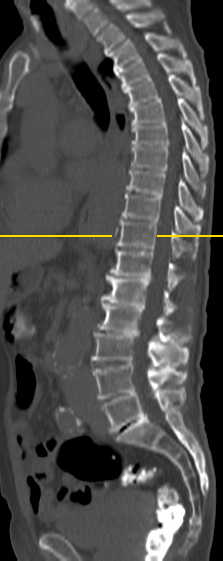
Sagittal CT along the spine; the yellow line, broken over the vertebra, marks the level of the next picture.
The line runs through the body of T11.
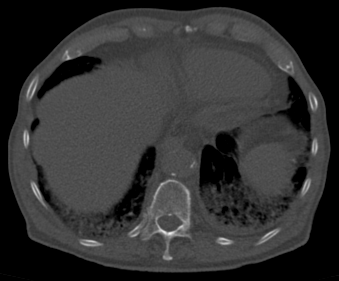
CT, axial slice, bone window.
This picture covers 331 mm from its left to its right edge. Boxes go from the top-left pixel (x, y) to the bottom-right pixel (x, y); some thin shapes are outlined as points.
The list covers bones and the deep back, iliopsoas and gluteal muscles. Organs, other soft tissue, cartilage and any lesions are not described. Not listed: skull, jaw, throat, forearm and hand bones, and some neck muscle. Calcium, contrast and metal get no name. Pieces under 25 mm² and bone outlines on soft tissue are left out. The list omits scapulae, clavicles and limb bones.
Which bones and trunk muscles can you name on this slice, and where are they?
[{"structure": "part of T10", "location": "(163, 244) to (172, 260)"}, {"structure": "T11 vertebra", "location": "(140, 179) to (190, 240)"}, {"structure": "left 6th rib", "location": "(277, 60) to (292, 73)"}, {"structure": "left 7th rib", "location": "(308, 93) to (316, 109)"}, {"structure": "left 8th rib", "location": "(313, 137) to (316, 153)"}, {"structure": "left 9th rib", "location": "(302, 177) to (310, 195)"}, {"structure": "left 10th rib", "location": "(257, 228) to (279, 244)"}, {"structure": "left 11th rib", "location": "(215, 237) to (233, 244)"}, {"structure": "right 6th rib", "location": "(63, 38) to (82, 59)"}, {"structure": "right 7th rib", "location": "(26, 74) to (38, 99)"}, {"structure": "right 8th rib", "location": "(23, 128) to (29, 147)"}, {"structure": "right 9th rib", "location": "(30, 180) to (45, 206)"}, {"structure": "right 10th rib", "location": "(79, 239) to (101, 246)"}, {"structure": "right 11th rib", "location": "(128, 213) to (146, 236)"}, {"structure": "left deep back muscles", "location": "(174, 237) to (232, 261)"}, {"structure": "right deep back muscles", "location": "(110, 241) to (161, 256)"}]